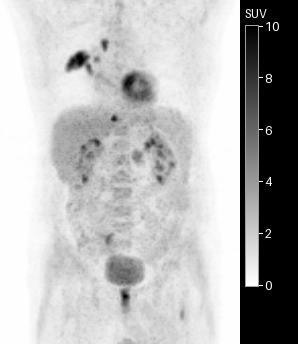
MIP of an FDG PET scan, seen from the front, from the shoulders to the upper thighs; darker means more uptake.
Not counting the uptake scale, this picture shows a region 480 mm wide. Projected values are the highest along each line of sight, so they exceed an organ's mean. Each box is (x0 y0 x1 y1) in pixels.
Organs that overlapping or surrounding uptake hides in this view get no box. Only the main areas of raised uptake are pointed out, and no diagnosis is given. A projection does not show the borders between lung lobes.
[{"structure": "heart", "location": "(91 68 159 113)", "uptake": "peak SUV 9.8 in this picture"}, {"structure": "liver", "location": "(48 104 141 195)", "uptake": "projected value about SUV 3.1"}, {"structure": "spleen", "location": "(144 106 195 150)", "uptake": "projected value about SUV 2.3"}, {"structure": "left kidney", "location": "(138 131 183 192)", "uptake": "peak SUV 7.7 in this picture"}, {"structure": "right kidney", "location": "(68 131 105 195)", "uptake": "peak SUV 8.5 in this picture"}, {"structure": "urinary bladder", "location": "(105 256 144 288)", "uptake": "peak SUV 6.6 in this picture"}]
Focal uptake in the right lung field, in or next to the right lower lobe, at (65 50 92 75): peak over SUV 10, where the scale ends. A focus of increased uptake lies over the spine, at (110 113 118 122); peak SUV 8.9 in this picture. A focus of increased uptake lies in the chest, right of the midline, at (100 38 109 51); peak SUV 7.7 in this picture. Focal uptake over the pulmonary artery, at (93 56 100 62): peak SUV 5.5 in this picture.
Further areas of uptake project over the abdomen or pelvis at (119 286 130 309), (131 149 142 162), (103 232 113 245), (154 133 159 140), (154 160 160 165) and (163 145 167 153); brightest of these: peak over SUV 10, where the scale ends.